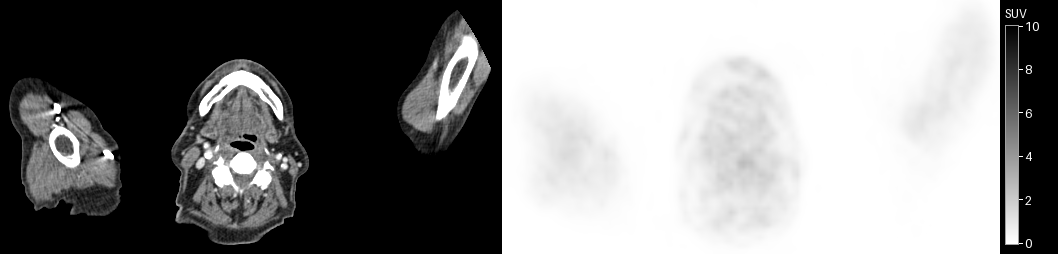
FDG PET/CT, axial slice; CT on the left, PET in inverted gray scale on the right.
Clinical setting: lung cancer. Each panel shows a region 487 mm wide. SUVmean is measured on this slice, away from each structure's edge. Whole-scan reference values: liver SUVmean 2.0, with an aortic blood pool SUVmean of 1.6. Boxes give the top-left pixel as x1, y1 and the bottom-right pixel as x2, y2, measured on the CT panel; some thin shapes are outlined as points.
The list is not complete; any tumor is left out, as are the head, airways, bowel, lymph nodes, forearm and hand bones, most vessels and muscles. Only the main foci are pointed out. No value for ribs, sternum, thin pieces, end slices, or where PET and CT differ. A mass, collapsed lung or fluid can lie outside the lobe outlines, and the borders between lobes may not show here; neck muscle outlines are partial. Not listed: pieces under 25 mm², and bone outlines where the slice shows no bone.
Level of the middle cervical spine.
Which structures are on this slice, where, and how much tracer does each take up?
| Structure | Location | Uptake |
|---|---|---|
| left humerus | x1=436 y1=36 x2=477 y2=119 | SUVmean about 0.8 |
| right humerus | x1=49 y1=124 x2=79 y2=167 | SUVmean about 1.2 |
| cervical vertebrae (parts of two levels) | x1=230 y1=152 x2=255 y2=173 and x1=215 y1=157 x2=223 y2=167 and x1=264 y1=162 x2=272 y2=168 and x1=213 y1=166 x2=235 y2=187 and x1=253 y1=171 x2=269 y2=187 and x1=259 y1=171 x2=268 y2=176 | SUVmean about 2.3 |